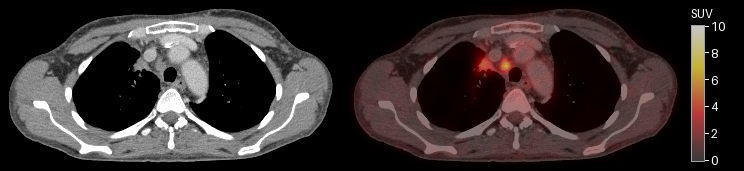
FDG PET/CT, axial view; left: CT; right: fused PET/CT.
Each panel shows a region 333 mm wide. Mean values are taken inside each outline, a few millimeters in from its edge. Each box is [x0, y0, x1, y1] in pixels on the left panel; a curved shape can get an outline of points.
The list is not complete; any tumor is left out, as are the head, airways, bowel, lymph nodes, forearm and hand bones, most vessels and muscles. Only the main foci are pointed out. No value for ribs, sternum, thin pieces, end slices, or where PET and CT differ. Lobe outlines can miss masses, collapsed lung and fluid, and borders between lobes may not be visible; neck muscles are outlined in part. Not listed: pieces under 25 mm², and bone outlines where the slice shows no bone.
Thoracic level.
Left upper lobe [191, 30, 275, 132]: SUVmean about 0.3. Right upper lobe [73, 42, 157, 130]: SUVmean about 0.3. Aorta: [182, 60, 207, 95]. The left deep back muscles are at [176, 130, 206, 149], SUVmean about 0.7. Right deep back muscles [139, 130, 166, 150]: SUVmean about 0.7. Left scapula: outline 300,93 307,93 308,96 295,106 291,118 284,126 267,135 261,141 258,150 243,154 239,152 242,147 255,144 268,132 279,127 290,115 294,100. The right scapula is at outline 34,101 44,101 54,120 78,139 90,145 107,146 110,152 95,150 81,152 79,142 55,125 49,113 43,108 36,107. The sternum is at [145, 21, 198, 34]. The vertebrae (parts of two levels) are at [158, 90, 184, 112] and [154, 117, 167, 129] and [174, 117, 186, 127] and [141, 128, 150, 135] and [168, 133, 173, 147]. Right ribs at [79, 58, 91, 73] and [66, 89, 71, 99] and [113, 110, 155, 137] and [73, 112, 84, 127]. Left ribs at [252, 46, 264, 60] and [275, 86, 281, 98] and [186, 110, 229, 138] and [259, 112, 271, 127].
There is a focus of increased uptake in the chest, near the midline (peak SUV 6.9 in this picture), at [153, 57, 167, 72]. Focal uptake in the right lung field, at [131, 55, 147, 72]: peak SUV 4.5 in this picture.